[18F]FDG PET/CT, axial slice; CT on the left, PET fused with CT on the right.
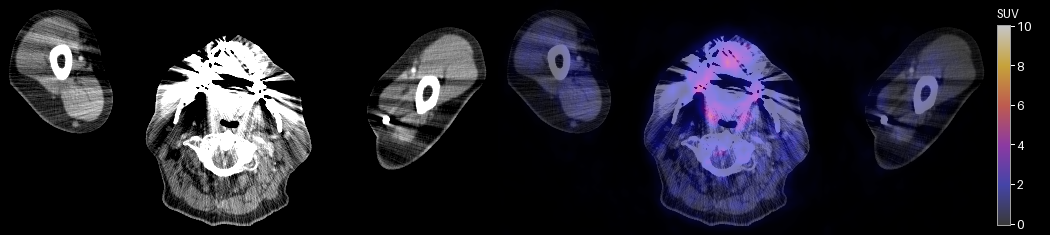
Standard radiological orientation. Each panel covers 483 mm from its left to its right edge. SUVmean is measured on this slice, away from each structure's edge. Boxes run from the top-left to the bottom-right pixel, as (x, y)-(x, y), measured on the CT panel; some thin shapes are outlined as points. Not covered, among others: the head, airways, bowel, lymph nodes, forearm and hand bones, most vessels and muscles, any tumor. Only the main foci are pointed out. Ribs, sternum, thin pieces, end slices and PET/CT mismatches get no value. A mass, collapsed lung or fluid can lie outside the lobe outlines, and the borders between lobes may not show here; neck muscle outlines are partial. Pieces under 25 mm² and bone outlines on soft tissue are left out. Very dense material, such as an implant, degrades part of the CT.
Level of the upper cervical spine.
Left humerus, (415, 75)-(438, 114), SUVmean 1.1. Right humerus (50, 44)-(71, 80): SUVmean 0.5. Cervical vertebrae (parts of two levels) outline (225, 132) (255, 145) (257, 148) (252, 154) (257, 158) (251, 156) (240, 166) (240, 171) (219, 176) (205, 167) (198, 152) (184, 142) (195, 135) (198, 142) (191, 145) (200, 148) (205, 135) and (221, 137)-(232, 150): SUVmean 1.8.
Focal uptake at the level of the upper neck, over 4 cm in front of the spine, near the midline, at (223, 49)-(244, 69): peak SUV 4.9 in this picture. Focal uptake at the level of the upper neck, right of the midline, in front of the spine, at (205, 104)-(222, 123): peak SUV 4.9 in this picture. A focus of increased uptake lies at the level of the upper neck, over 4 cm in front of the spine, at (196, 69)-(213, 93); peak SUV 4.7 in this picture. A focus of increased uptake lies at the level of the upper neck, left of the midline, in front of the spine, at (242, 112)-(250, 122); peak SUV 4.0 in this picture.